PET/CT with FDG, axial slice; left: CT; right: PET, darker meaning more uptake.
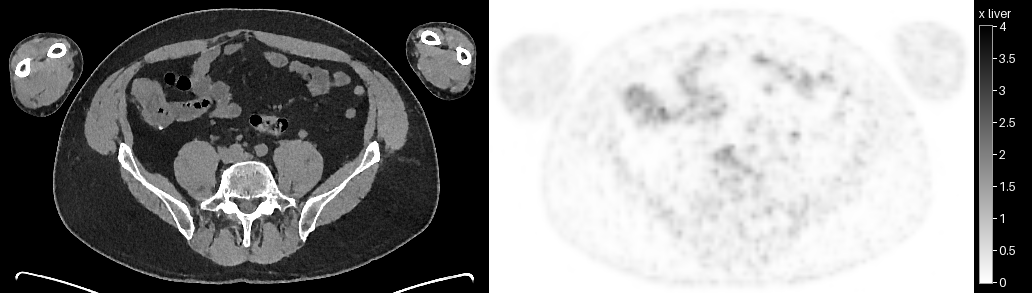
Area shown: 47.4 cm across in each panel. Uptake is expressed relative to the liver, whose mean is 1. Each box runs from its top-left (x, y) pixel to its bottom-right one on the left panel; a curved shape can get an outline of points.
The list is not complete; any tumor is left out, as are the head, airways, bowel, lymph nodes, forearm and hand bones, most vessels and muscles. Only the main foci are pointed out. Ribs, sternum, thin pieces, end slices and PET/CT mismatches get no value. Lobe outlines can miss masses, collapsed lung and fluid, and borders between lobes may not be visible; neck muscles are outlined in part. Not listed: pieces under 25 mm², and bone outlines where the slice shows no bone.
Pelvic level.
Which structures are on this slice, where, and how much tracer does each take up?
Structures:
- Left common iliac artery: (254, 144) to (267, 155)
- Right common iliac artery: (230, 144) to (243, 154)
- Left common iliac vein: (234, 153) to (252, 160)
- Right common iliac vein: (219, 147) to (233, 163)
- Left deep back muscles: (254, 221) to (297, 260); mean uptake 0.3 times the liver's
- Right deep back muscles: (196, 219) to (241, 261); mean uptake 0.3 times the liver's
- Left gluteus medius: outline (370, 167) (377, 168) (377, 175) (369, 192) (340, 217) (329, 223) (319, 223) (322, 210); mean uptake 0.3 times the liver's
- Right gluteus medius: outline (121, 170) (163, 202) (172, 218) (170, 226) (134, 198) (121, 180); mean uptake 0.2 times the liver's
- Left psoas: (274, 141) to (318, 191); mean uptake 0.2 times the liver's
- Left iliopsoas: (314, 173) to (338, 194)
- Right psoas: (176, 142) to (217, 195); mean uptake 0.1 times the liver's
- Right iliacus: outline (141, 167) (169, 179) (178, 194) (171, 194) (151, 183) (142, 174)
- Left ilium: outline (372, 141) (379, 144) (380, 159) (322, 207) (314, 228) (303, 242) (298, 223) (306, 201) (330, 192) (353, 174); mean uptake 0.5 times the liver's
- Right ilium: outline (120, 143) (129, 146) (139, 174) (148, 183) (185, 204) (193, 223) (190, 240) (177, 228) (163, 201) (123, 168) (117, 159); mean uptake 0.4 times the liver's
- Vertebra: outline (248, 161) (264, 164) (277, 189) (293, 200) (294, 205) (284, 209) (275, 206) (273, 211) (263, 212) (257, 217) (251, 223) (250, 243) (245, 246) (245, 230) (239, 218) (221, 208) (203, 209) (202, 203) (216, 194) (225, 170); mean uptake 0.5 times the liver's